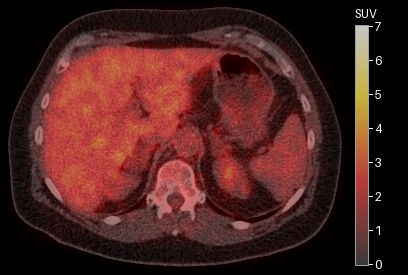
18F-FDG PET/CT, axial slice; fused image.
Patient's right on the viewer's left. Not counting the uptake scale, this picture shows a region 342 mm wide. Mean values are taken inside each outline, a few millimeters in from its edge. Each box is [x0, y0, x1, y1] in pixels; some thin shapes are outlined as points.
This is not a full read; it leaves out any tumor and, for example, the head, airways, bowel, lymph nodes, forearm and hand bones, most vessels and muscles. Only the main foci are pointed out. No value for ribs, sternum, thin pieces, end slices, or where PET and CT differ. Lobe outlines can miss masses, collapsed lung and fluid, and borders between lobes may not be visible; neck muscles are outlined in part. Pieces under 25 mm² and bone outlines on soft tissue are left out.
Abdomen.
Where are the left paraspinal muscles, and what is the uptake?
At [182, 211, 240, 243]; mean SUV 0.8.
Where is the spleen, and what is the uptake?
At [250, 114, 306, 200]; mean SUV 1.7.
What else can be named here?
Aorta: [174, 131, 198, 157]; mean SUV 1.9
Left kidney: [211, 156, 249, 198]; mean SUV 2.1
Right ribs: [57, 61, 69, 70] and [42, 93, 49, 107] and [36, 125, 41, 143] and [45, 178, 61, 200] and [147, 194, 154, 205] and [104, 216, 118, 223]
Stomach with its contents: [210, 51, 273, 144]; mean SUV 1.3
Left adrenal: [208, 131, 226, 155]
Left ribs: [284, 67, 292, 75] and [301, 94, 309, 109] and [308, 130, 313, 146] and [284, 187, 304, 210] and [199, 193, 204, 202] and [234, 222, 249, 227]
Liver: [42, 44, 223, 209]; mean SUV 2.6
Portal or splenic vein: [116, 107, 141, 120]
Right paraspinal muscles: [108, 213, 170, 238]; mean SUV 0.7
Vertebra: [153, 159, 198, 218]; mean SUV 1.8
Right adrenal: [130, 145, 153, 167]
Right kidney: [105, 171, 140, 200]
IVC: [141, 128, 163, 144]; mean SUV 2.0